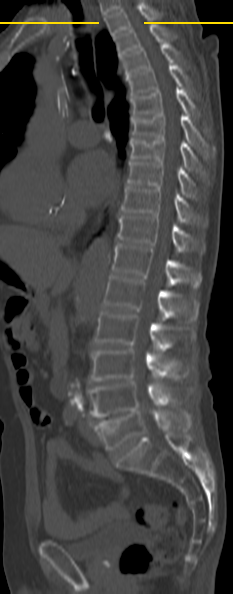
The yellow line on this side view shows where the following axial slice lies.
The line runs through the body of T2.
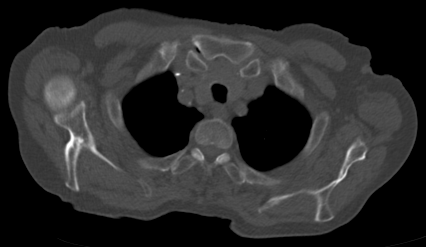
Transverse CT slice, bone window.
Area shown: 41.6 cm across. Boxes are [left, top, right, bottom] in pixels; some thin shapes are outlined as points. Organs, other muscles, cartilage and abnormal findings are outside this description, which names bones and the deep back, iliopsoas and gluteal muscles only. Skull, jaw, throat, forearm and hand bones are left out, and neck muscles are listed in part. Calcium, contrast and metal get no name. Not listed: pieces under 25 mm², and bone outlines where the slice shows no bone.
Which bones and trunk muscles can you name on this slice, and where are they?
T2 vertebra at [196, 119, 232, 148]. The part of T3 is at [171, 148, 202, 173] and [225, 163, 244, 184] and [216, 153, 229, 162]. The left 1st rib is at [268, 58, 302, 98]. The left 2nd rib is at [303, 112, 327, 155]. Left 3rd rib: outline 238,162 249,169 253,169 256,173 278,180 278,182 272,184 249,182 245,180. Right 1st rib: outline 176,39 181,44 169,65 164,70 151,71 151,74 136,81 161,44. Right 2nd rib: [106, 94, 122, 128]. Right 3rd rib at [140, 150, 185, 170]. The sternum is at [191, 34, 255, 64]. Left clavicle: [239, 58, 260, 77]. The right clavicle is at [186, 50, 207, 70]. Right humerus: [44, 76, 76, 111]. The left scapula is at outline 357,139 367,148 365,157 353,163 345,177 330,191 326,201 330,219 314,219 315,201 306,193 267,207 274,197 288,195 291,191 295,194 303,188 320,189 333,181 348,148. Right scapula at outline 77,99 84,103 85,120 96,150 114,166 89,152 82,153 76,167 77,191 66,184 68,172 64,148 70,135 53,117 55,111. Left deep back muscles: [211, 171, 238, 199]. Right deep back muscles at [170, 168, 201, 193].